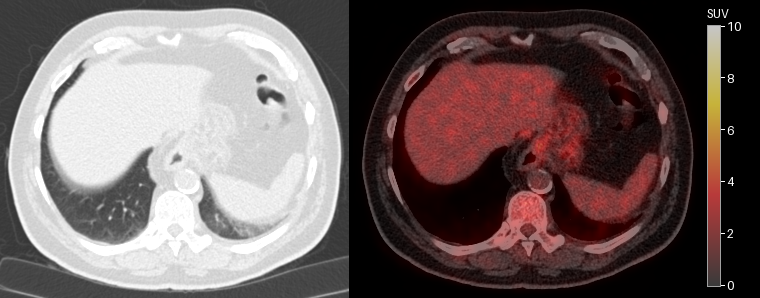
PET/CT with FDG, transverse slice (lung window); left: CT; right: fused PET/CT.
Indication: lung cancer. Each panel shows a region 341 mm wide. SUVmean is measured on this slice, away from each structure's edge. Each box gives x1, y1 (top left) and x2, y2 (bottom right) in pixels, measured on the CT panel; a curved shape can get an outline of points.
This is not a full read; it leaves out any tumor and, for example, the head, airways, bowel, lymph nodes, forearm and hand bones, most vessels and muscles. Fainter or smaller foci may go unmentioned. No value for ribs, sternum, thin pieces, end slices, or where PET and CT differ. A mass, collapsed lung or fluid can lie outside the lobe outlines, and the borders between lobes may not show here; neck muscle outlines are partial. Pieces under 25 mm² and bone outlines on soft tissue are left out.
Level of the lung bases and upper abdomen.
| Structure | Location | Uptake |
|---|---|---|
| liver | x1=50 y1=62 x2=212 y2=182 | SUVmean 2.3 |
| left lower lobe | outline 202,176 211,186 220,207 230,216 259,225 275,224 252,238 229,239 216,235 199,215 198,203 204,193 | SUVmean 1.0 |
| right lower lobe | outline 55,96 60,98 49,117 47,145 58,169 73,182 84,185 109,182 120,176 142,151 152,148 148,170 155,187 148,222 134,238 118,244 96,241 73,229 59,212 41,172 42,128 | SUVmean 0.4 |
| right middle lobe | outline 82,60 84,60 83,72 74,84 65,90 63,95 55,95 59,86 72,75 76,66 | - |
| spleen | x1=210 y1=154 x2=303 y2=218 | SUVmean 2.1 |
| stomach | x1=182 y1=102 x2=237 y2=170 | SUVmean 2.2; in or next to it: peak SUV 4.1 in this picture |
| aorta | x1=173 y1=170 x2=198 y2=192 | SUVmean 1.4 |
| inferior vena cava | x1=139 y1=134 x2=158 y2=147 | - |
| left deep back muscles | x1=179 y1=247 x2=228 y2=270 | SUVmean 0.9 |
| right deep back muscles | x1=122 y1=245 x2=171 y2=269 | SUVmean 0.9 |
| vertebrae (parts of two levels) | x1=147 y1=191 x2=204 y2=252 and x1=169 y1=242 x2=180 y2=253 | SUVmean 2.9 |
| right ribs | x1=52 y1=68 x2=69 y2=90 and x1=35 y1=116 x2=43 y2=138 and x1=36 y1=168 x2=51 y2=205 and outline 151,222 155,224 156,230 141,247 102,255 84,244 92,243 98,247 123,245 137,239 | - |
| left ribs | x1=288 y1=67 x2=297 y2=79 and x1=306 y1=103 x2=314 y2=124 and x1=307 y1=157 x2=315 y2=189 and outline 282,227 285,227 285,230 280,235 252,252 241,253 230,250 233,245 248,245 269,236 and x1=201 y1=234 x2=212 y2=245 | - |